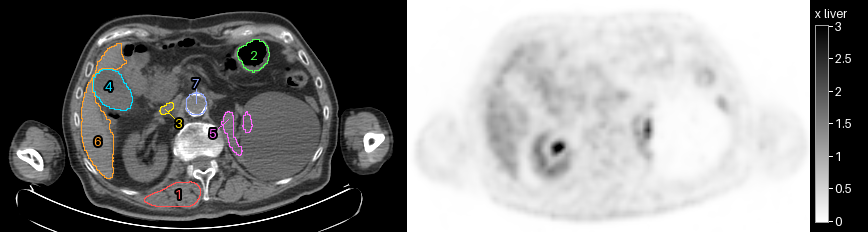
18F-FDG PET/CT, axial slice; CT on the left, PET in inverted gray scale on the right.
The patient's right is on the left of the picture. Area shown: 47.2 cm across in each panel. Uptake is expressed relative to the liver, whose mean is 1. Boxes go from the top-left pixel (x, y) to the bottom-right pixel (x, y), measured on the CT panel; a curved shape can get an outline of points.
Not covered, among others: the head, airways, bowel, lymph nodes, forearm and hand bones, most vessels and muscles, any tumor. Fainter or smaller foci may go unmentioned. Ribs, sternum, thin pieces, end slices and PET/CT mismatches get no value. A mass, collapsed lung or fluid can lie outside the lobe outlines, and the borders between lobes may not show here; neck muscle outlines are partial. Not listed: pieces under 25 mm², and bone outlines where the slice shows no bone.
Abdominal level.
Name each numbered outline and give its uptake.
1: right deep back muscles, mean uptake 0.3 times the liver's
2: stomach, mean uptake 0.3 times the liver's
3: inferior vena cava
4: gallbladder, mean uptake 0.5 times the liver's
5: left kidney, mean uptake 0.8 times the liver's
6: liver, here 1.0 times the whole liver's mean
7: aorta, mean uptake 0.7 times the liver's
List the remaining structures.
Left adrenal gland: (211, 93) to (224, 99)
Right kidney: (123, 134) to (167, 182); mean uptake 1.2 times the liver's
Pancreas: (150, 70) to (177, 101); mean uptake 0.6 times the liver's
Left deep back muscles: (211, 173) to (267, 201); mean uptake 0.3 times the liver's
Right psoas: (174, 160) to (177, 167)
Left humerus: (364, 132) to (383, 151); mean uptake 0.2 times the liver's
Right humerus: (17, 148) to (42, 170); mean uptake 0.1 times the liver's
Vertebrae (parts of two levels): (176, 122) to (216, 157) and (191, 145) to (221, 156) and (211, 161) to (217, 168) and (187, 166) to (192, 175) and (193, 168) to (214, 199); mean uptake 0.6 times the liver's
Right ribs: (85, 63) to (92, 76) and (76, 87) to (81, 98) and (74, 113) to (78, 125) and (84, 159) to (95, 173) and (122, 190) to (136, 194)
Left ribs: (283, 34) to (291, 41) and (299, 51) to (308, 64) and (316, 77) to (321, 87) and (324, 106) to (328, 118) and (313, 148) to (322, 160) and (277, 179) to (290, 183)
On PET there is increased uptake at (239, 126) to (242, 132), in or next to the left kidney (peak uptake 2.5 times the liver's mean). Increased uptake in or close to the right kidney lies at (145, 142) to (156, 152); peak over 3 x liver, where the scale ends.